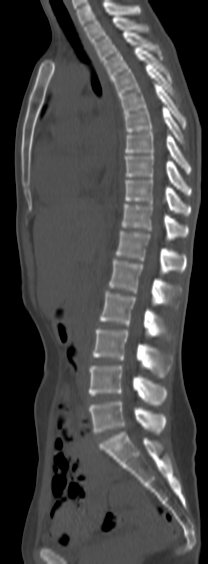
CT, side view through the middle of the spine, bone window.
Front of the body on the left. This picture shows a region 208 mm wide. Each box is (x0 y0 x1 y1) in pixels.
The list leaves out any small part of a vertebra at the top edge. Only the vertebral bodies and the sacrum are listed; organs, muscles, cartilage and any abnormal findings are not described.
The vertebral bodies shown are:
- T1: (78 7 93 21)
- T2: (87 23 102 38)
- T3: (97 40 113 57)
- T4: (105 56 124 74)
- T5: (114 73 136 92)
- T6: (122 93 144 111)
- T7: (125 111 149 131)
- T8: (126 135 152 152)
- T9: (126 156 152 176)
- T10: (126 180 152 200)
- T11: (123 207 151 227)
- T12: (119 233 147 257)
- L1: (111 261 141 289)
- L2: (103 294 133 323)
- L3: (95 330 127 356)
- L4: (91 366 121 392)
- L5: (91 402 122 431)
- Sacrum and coccyx: (100 432 194 551)